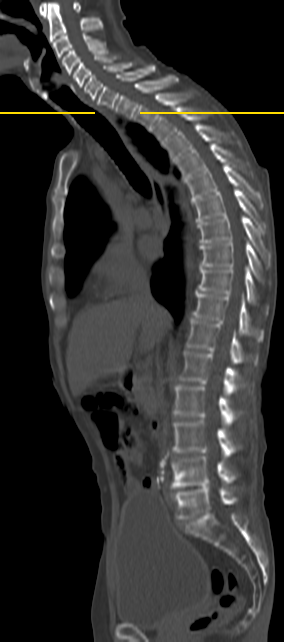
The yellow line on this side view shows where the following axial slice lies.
The line crosses the T2 vertebral body.
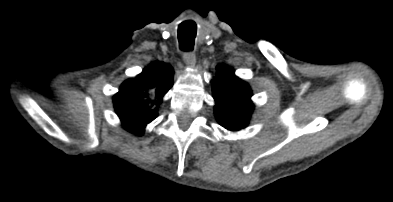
Axial CT, soft-tissue window.
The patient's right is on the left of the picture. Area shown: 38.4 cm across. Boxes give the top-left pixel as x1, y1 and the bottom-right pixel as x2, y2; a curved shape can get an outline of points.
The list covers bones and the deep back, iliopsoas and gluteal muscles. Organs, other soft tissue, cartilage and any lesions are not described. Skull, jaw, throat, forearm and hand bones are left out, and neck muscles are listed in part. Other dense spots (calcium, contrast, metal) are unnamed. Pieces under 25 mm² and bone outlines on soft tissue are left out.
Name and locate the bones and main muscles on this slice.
Part of T1 at x1=174 y1=68 x2=203 y2=89. T2 vertebra at x1=170 y1=90 x2=202 y2=110. Part of T3 at outline 169,114 173,114 183,133 197,117 203,117 206,126 217,137 214,141 198,135 189,142 183,154 180,175 180,151 175,140 154,130 169,118. Left 1st rib at x1=235 y1=69 x2=251 y2=78 and x1=204 y1=72 x2=210 y2=81. Left 2nd rib: x1=252 y1=93 x2=265 y2=104 and x1=205 y1=94 x2=213 y2=103. Left 3rd rib: x1=212 y1=124 x2=260 y2=139. The right 1st rib is at x1=126 y1=67 x2=141 y2=76. The right 2nd rib is at x1=104 y1=85 x2=117 y2=93 and x1=163 y1=92 x2=170 y2=98. Right 3rd rib: x1=104 y1=111 x2=119 y2=126 and x1=146 y1=116 x2=162 y2=130. The left clavicle is at outline 260,42 266,42 277,50 285,61 292,79 284,76 271,63 261,50. Left humerus at x1=342 y1=77 x2=366 y2=103. The left scapula is at outline 289,108 294,110 293,121 298,127 317,117 327,119 328,123 320,130 301,135 259,157 249,171 245,171 244,167 256,156 285,137 288,127 279,122 279,117 and x1=300 y1=82 x2=310 y2=93. Right scapula at outline 27,99 44,113 66,139 53,135 45,129 26,107 24,102 and x1=85 y1=97 x2=98 y2=146. Left deep back muscles at x1=189 y1=137 x2=214 y2=167. Right deep back muscles at x1=152 y1=136 x2=177 y2=163.